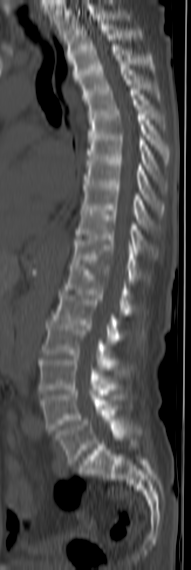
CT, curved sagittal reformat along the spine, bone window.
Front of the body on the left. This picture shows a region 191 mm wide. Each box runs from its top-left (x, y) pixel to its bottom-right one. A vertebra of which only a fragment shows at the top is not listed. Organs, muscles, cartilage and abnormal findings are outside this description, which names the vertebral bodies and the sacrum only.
[{"structure": "C7", "location": "(45, 0) to (66, 19) (only partly shown)"}, {"structure": "T1", "location": "(57, 15) to (78, 34)"}, {"structure": "T2", "location": "(66, 30) to (90, 51)"}, {"structure": "T3", "location": "(73, 50) to (99, 74)"}, {"structure": "T4", "location": "(79, 73) to (107, 94)"}, {"structure": "T5", "location": "(86, 90) to (114, 114)"}, {"structure": "T6", "location": "(93, 114) to (121, 134)"}, {"structure": "T7", "location": "(91, 135) to (121, 159)"}, {"structure": "T8", "location": "(88, 160) to (120, 179)"}, {"structure": "T9", "location": "(83, 185) to (117, 209)"}, {"structure": "T10", "location": "(79, 210) to (115, 239)"}, {"structure": "T11", "location": "(75, 243) to (113, 271)"}, {"structure": "T12", "location": "(68, 270) to (107, 294)"}, {"structure": "L1", "location": "(55, 295) to (95, 324)"}, {"structure": "L2", "location": "(45, 325) to (83, 354)"}, {"structure": "L3", "location": "(41, 360) to (75, 389)"}, {"structure": "L4", "location": "(42, 395) to (79, 429)"}, {"structure": "L5", "location": "(60, 424) to (95, 459)"}, {"structure": "sacrum and coccyx", "location": "(80, 440) to (160, 559)"}]